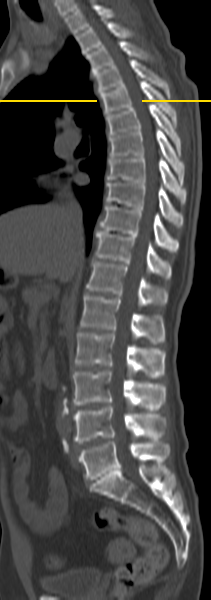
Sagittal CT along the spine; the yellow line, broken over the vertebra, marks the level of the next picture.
The slice is at T5.
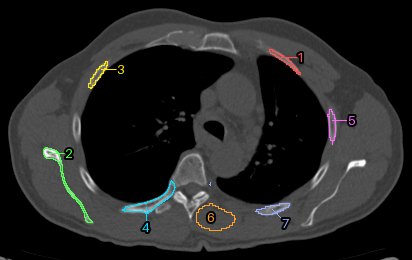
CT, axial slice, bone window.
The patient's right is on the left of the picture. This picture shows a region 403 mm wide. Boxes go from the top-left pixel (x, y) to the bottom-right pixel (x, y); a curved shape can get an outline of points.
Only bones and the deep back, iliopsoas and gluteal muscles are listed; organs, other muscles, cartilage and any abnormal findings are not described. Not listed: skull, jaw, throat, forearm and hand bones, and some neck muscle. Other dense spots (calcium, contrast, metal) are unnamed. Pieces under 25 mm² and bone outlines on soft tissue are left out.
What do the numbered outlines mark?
1: left rib 2
2: right scapula
3: right rib 3
4: right rib 6
5: left rib 3
6: left paraspinal muscles
7: left rib 5
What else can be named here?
T5: (173, 153) to (205, 185) and (174, 194) to (209, 218)
Part of T6: (156, 203) to (169, 213) and (174, 191) to (185, 199) and (193, 191) to (205, 198)
Left rib 4: (310, 163) to (328, 188)
Right rib 2: (144, 35) to (168, 47)
Right rib 4: (73, 115) to (80, 142)
Right rib 5: (81, 168) to (97, 191)
Sternum: (193, 33) to (237, 53)
Left scapula: outline (355, 159) (364, 159) (365, 164) (362, 167) (351, 168) (342, 178) (335, 194) (317, 208) (312, 223) (302, 225) (311, 211) (335, 190) (348, 163)
Right paraspinal muscles: (156, 205) to (186, 233)